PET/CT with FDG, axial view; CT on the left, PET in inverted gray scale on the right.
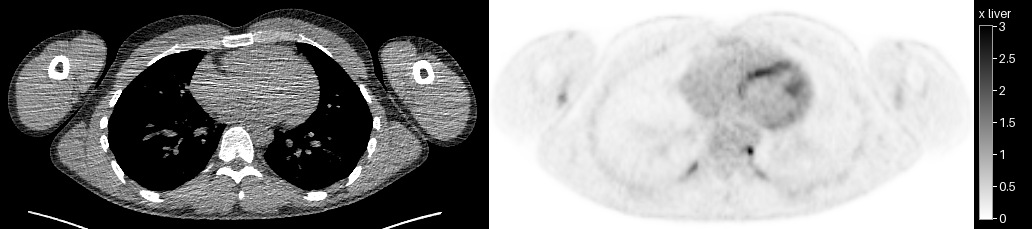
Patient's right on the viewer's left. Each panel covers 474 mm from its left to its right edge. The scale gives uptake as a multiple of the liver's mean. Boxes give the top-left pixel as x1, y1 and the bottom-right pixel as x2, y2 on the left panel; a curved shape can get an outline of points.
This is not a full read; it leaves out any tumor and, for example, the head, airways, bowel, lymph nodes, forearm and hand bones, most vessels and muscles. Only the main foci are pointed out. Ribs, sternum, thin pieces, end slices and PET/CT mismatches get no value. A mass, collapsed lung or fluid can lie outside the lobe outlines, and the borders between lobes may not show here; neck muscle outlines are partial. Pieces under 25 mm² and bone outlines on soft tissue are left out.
Chest.
[{"structure": "left lower lobe", "location": "x1=263 y1=123 x2=368 y2=190", "uptake": "mean uptake 0.3 times the liver's"}, {"structure": "right lower lobe", "location": "x1=108 y1=111 x2=222 y2=190", "uptake": "mean uptake 0.3 times the liver's"}, {"structure": "right middle lobe", "location": "x1=114 y1=51 x2=204 y2=113", "uptake": "mean uptake 0.2 times the liver's"}, {"structure": "left upper lobe", "location": "x1=292 y1=42 x2=371 y2=128", "uptake": "mean uptake 0.2 times the liver's"}, {"structure": "myocardium", "location": "outline 291,56 311,64 320,83 317,106 298,123 288,123 285,115 294,115 307,105 312,94 307,72 301,66 291,65 270,77 255,77 265,67", "uptake": "mean uptake 1.6 times the liver's"}, {"structure": "left atrium", "location": "x1=221 y1=95 x2=284 y2=120", "uptake": "mean uptake 0.8 times the liver's"}, {"structure": "right atrium", "location": "x1=190 y1=59 x2=243 y2=109", "uptake": "mean uptake 0.8 times the liver's"}, {"structure": "left ventricle", "location": "x1=250 y1=66 x2=311 y2=114", "uptake": "mean uptake 1.0 times the liver's"}, {"structure": "right ventricle", "location": "x1=224 y1=46 x2=292 y2=85", "uptake": "mean uptake 0.8 times the liver's"}, {"structure": "aorta", "location": "x1=251 y1=125 x2=273 y2=145", "uptake": "mean uptake 0.8 times the liver's"}, {"structure": "left deep back muscles", "location": "x1=244 y1=178 x2=290 y2=206", "uptake": "mean uptake 0.2 times the liver's"}, {"structure": "right deep back muscles", "location": "x1=188 y1=177 x2=233 y2=206", "uptake": "mean uptake 0.3 times the liver's"}, {"structure": "left humerus", "location": "x1=413 y1=60 x2=433 y2=84", "uptake": "mean uptake 0.1 times the liver's"}, {"structure": "right humerus", "location": "x1=48 y1=55 x2=69 y2=79", "uptake": "mean uptake 0.1 times the liver's"}, {"structure": "sternum", "location": "x1=223 y1=34 x2=253 y2=46"}, {"structure": "vertebrae (parts of two levels)", "location": "x1=219 y1=127 x2=252 y2=162 and x1=217 y1=167 x2=261 y2=182 and x1=239 y1=191 x2=243 y2=197", "uptake": "mean uptake 0.8 times the liver's"}, {"structure": "right ribs", "location": "x1=148 y1=49 x2=175 y2=64 and x1=110 y1=90 x2=119 y2=106 and x1=100 y1=118 x2=106 y2=127 and x1=100 y1=136 x2=107 y2=150 and x1=113 y1=162 x2=124 y2=181 and x1=140 y1=191 x2=160 y2=200"}, {"structure": "left ribs", "location": "x1=303 y1=38 x2=327 y2=52 and x1=361 y1=86 x2=370 y2=102 and x1=374 y1=118 x2=379 y2=128 and x1=368 y1=140 x2=375 y2=154 and x1=347 y1=167 x2=360 y2=183 and x1=305 y1=192 x2=324 y2=199"}]
There is a focus of increased uptake in the chest, left of the midline, next to the left lower lobe and the aorta (peak over 3 x liver, where the scale ends), at x1=255 y1=147 x2=264 y2=155.